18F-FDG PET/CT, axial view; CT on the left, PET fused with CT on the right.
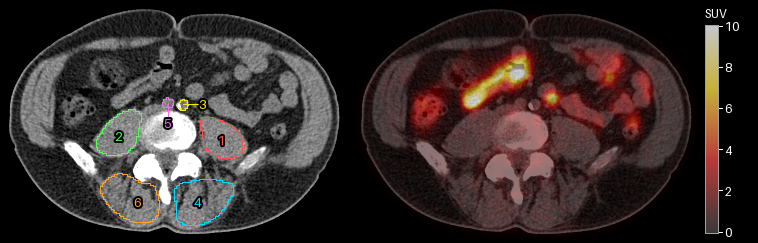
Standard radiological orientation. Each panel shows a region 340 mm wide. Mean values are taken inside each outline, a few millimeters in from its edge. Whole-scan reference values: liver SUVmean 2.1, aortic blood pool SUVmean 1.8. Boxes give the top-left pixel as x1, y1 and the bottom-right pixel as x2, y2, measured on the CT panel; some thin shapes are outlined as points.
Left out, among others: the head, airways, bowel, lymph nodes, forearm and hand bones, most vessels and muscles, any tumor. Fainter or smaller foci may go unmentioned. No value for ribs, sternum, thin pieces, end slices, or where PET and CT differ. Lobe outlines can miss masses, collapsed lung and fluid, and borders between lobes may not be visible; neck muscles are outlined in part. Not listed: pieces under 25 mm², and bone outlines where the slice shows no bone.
Lower abdomen, at the iliac crests.
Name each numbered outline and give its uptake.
1: left psoas, SUVmean 0.8
2: right psoas, SUVmean 0.8
3: left common iliac artery
4: left deep back muscles, SUVmean 0.6
5: right common iliac artery
6: right deep back muscles, SUVmean 0.7
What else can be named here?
Left ilium: outline 263,147 268,149 262,157 248,169 240,172 238,167 241,162 253,151
Right ilium: x1=63 y1=141 x2=96 y2=175; SUVmean 0.8
Vertebrae (parts of two levels): x1=158 y1=113 x2=196 y2=149 and x1=178 y1=153 x2=200 y2=175 and x1=134 y1=154 x2=153 y2=178 and x1=140 y1=161 x2=160 y2=180 and x1=172 y1=162 x2=196 y2=180 and x1=160 y1=182 x2=169 y2=203; SUVmean 1.2
There is increased uptake outside the named organs at x1=193 y1=92 x2=207 y2=104 and x1=252 y1=70 x2=261 y2=83 (brightest of these: peak SUV 9.0 in this picture). Uptake is also increased at x1=110 y1=55 x2=178 y2=109 (peak above SUV 10, the top of the scale).